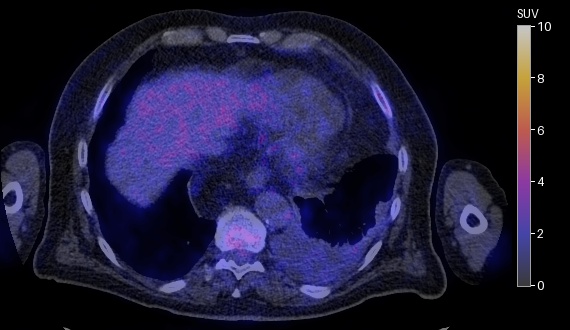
[18F]FDG PET/CT, axial view; fused image.
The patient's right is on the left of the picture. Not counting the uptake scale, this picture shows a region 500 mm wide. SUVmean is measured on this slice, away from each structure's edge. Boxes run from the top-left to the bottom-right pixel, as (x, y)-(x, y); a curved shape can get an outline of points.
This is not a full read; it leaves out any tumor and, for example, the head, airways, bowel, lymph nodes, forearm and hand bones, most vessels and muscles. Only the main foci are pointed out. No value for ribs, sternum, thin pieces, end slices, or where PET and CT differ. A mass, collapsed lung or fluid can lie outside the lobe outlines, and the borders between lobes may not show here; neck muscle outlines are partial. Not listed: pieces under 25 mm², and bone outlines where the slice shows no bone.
Lower chest and upper abdomen.
The liver is at (107, 73)-(262, 201), SUVmean 2.4. The left lower lobe is at (295, 156)-(396, 246), SUVmean 0.5, well below the liver. The right lower lobe is at (89, 108)-(214, 280), SUVmean 0.5, well below the liver. The right middle lobe is at outline (149, 51) (150, 69) (143, 71) (125, 104) (106, 111) (104, 105) (115, 88) (135, 62). Myocardium, (281, 96)-(345, 164), SUVmean 1.3, below the liver. Left ventricle at (314, 110)-(333, 126). Right ventricle (257, 76)-(327, 126): SUVmean 1.3, below the liver. Aorta (255, 192)-(291, 227): SUVmean 1.6, below the liver. The inferior vena cava is at (197, 133)-(228, 155), SUVmean 2.2, similar to the liver. The left deep back muscles are at (243, 275)-(290, 301), SUVmean 0.9. The right deep back muscles are at (188, 272)-(231, 300), SUVmean 0.9. Left humerus, (460, 205)-(486, 234), SUVmean 1.1. Right humerus (1, 182)-(22, 213): SUVmean 1.1. The sternum is at (228, 35)-(257, 42). The vertebrae (parts of two levels) are at (215, 210)-(265, 252) and (206, 259)-(263, 280) and (232, 289)-(239, 297), SUVmean 2.6. The right ribs are at (95, 83)-(110, 117) and (79, 141)-(86, 166) and (82, 191)-(91, 213) and (99, 238)-(118, 264) and (161, 281)-(185, 291). Left ribs: (372, 85)-(390, 117) and (398, 148)-(406, 172) and (391, 198)-(399, 219) and (359, 242)-(380, 270) and (299, 285)-(328, 297).